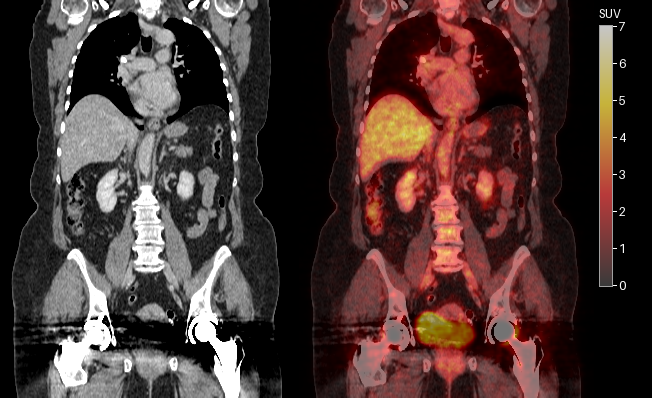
PET/CT with FDG, coronal view; left: CT; right: fused PET/CT.
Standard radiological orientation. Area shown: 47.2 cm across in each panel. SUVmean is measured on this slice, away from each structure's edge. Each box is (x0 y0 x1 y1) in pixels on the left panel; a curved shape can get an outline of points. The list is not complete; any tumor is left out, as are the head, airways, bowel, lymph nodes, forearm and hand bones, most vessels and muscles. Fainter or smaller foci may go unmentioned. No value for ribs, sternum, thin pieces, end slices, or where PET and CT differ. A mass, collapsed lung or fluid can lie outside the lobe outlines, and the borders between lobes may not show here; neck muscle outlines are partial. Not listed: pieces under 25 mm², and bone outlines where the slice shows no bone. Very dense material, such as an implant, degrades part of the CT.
The plane lies in the middle of the trunk.
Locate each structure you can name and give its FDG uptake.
Left adrenal gland: (158 146 166 162). Right adrenal gland: (121 158 125 162). Left kidney (176 171 193 198): SUVmean 3.1, below the liver. Right kidney (96 169 117 211): SUVmean 3.4, similar to the liver. Liver, (60 94 133 181), SUVmean 3.9. The left lower lobe is at outline 216,71 221,73 221,82 224,86 228,112 218,104 205,102 204,104 192,106 185,114 179,115 167,123 167,118 175,115 180,108 182,92, SUVmean 0.3, well below the liver. Right lower lobe, (68 69 132 114), SUVmean 0.8, well below the liver. The right middle lobe is at outline 90,62 115,68 115,76 121,79 120,83 124,91 104,82 89,70 76,68 79,64 89,64, SUVmean 0.9, well below the liver. Left upper lobe, (164 19 220 93), SUVmean 0.8, well below the liver. Right upper lobe, (76 13 139 68), SUVmean 0.7, well below the liver. Pancreas (174 146 191 157): SUVmean 1.4, well below the liver. Stomach (163 122 187 138): SUVmean 1.9, below the liver. Myocardium: (169 96 175 108). Left atrium (136 69 172 108): SUVmean 2.5, below the liver. The right atrium is at (134 99 145 112). Aorta, (139 133 154 175) and (155 30 173 44), SUVmean 2.9, below the liver. The left iliac or femoral vein is at (163 263 178 288), SUVmean 3.0, below the liver. Right iliac or femoral vein at (122 263 131 286). Inferior vena cava: (126 128 136 151) and (137 109 148 115) and (136 120 142 125). Portal and splenic vein at (169 146 174 149). Pulmonary artery, (127 58 154 70) and (155 51 169 63), SUVmean 2.6, below the liver. The left gluteus medius is at (219 257 249 316), SUVmean 1.1. Right gluteus medius (45 261 80 320): SUVmean 1.0. Left gluteus minimus, (210 287 222 316), SUVmean 1.4. The right gluteus minimus is at (81 287 89 316). Left iliopsoas outline 163,207 166,208 183,242 189,265 189,275 192,278 205,261 210,261 211,263 211,269 204,282 192,296 189,296 184,290 183,283 167,260 164,222 161,217 161,208: SUVmean 1.2. Right iliopsoas, outline 126,214 128,214 128,224 131,231 130,252 119,281 110,287 108,294 104,294 90,279 87,263 91,263 102,274 106,271 107,252 114,238 121,232, SUVmean 1.2. The left hip bone is at outline 221,246 226,246 230,254 225,257 216,270 210,285 209,307 213,316 216,317 216,322 212,320 196,322 191,330 192,339 186,341 186,336 188,335 186,321 188,320 191,298 206,281 214,264 214,257 and (169 357 176 369), SUVmean 1.3. Right hip bone outline 74,248 80,253 92,284 105,297 105,307 115,340 114,344 107,344 105,348 103,346 104,340 98,333 83,328 90,311 90,293 78,263 74,258 67,258 68,253 and (125 359 131 371): SUVmean 1.2. The sacrum is at (137 267 158 271). The left clavicle is at (189 0 197 8). The right clavicle is at (100 0 107 8). The left femur is at (194 319 239 397), SUVmean 0.9. The right femur is at (54 327 102 386), SUVmean 0.9. The left humerus is at (214 0 241 16), SUVmean 0.7. Right humerus, (61 0 87 18), SUVmean 0.7. The left scapula is at (203 0 208 8). Right scapula: (68 17 81 23) and (92 2 97 8). The vertebrae (parts of six levels) are at (139 0 159 8) and (143 9 154 18) and (137 186 155 204) and (135 207 159 222) and (136 225 163 243) and (133 246 161 264), SUVmean 3.2. Right ribs at (109 11 119 18) and (88 24 95 31) and (78 41 81 48) and (71 56 75 63) and (69 71 72 76) and (66 86 70 93) and (65 101 68 110) and (60 122 63 132) and (57 148 59 155) and (56 175 58 183). Left ribs: (184 19 190 23) and (203 32 209 37) and (214 47 220 53) and (220 64 224 70) and (223 79 227 85) and (227 94 230 102) and (229 111 232 121) and (231 131 234 140) and (233 152 236 160) and (233 180 235 187).
There is increased uptake at (121 314 144 324) (peak SUV 6.1 in this picture).